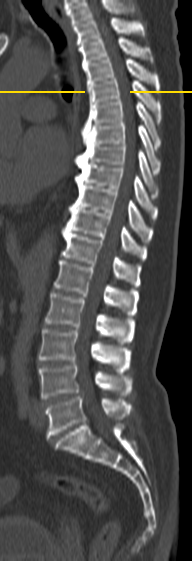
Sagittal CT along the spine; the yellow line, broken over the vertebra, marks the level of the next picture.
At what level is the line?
Level: T5.
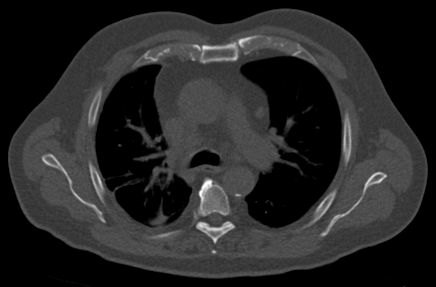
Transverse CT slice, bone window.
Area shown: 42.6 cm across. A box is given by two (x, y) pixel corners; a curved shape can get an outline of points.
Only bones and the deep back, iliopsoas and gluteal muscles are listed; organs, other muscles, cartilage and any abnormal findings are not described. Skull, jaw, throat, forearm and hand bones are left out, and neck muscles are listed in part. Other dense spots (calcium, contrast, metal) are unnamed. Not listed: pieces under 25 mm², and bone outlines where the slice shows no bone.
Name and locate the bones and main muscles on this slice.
On this slice:
T5: (198, 178)-(229, 216) and (197, 221)-(234, 242)
Left rib 3: (293, 45)-(316, 65)
Left rib 4: (343, 114)-(350, 164)
Left rib 5: (303, 192)-(334, 227)
Right rib 3: (132, 51)-(155, 68)
Right rib 4: (89, 89)-(100, 127)
Right rib 5: (90, 164)-(105, 203)
Right rib 6: (148, 230)-(181, 238) and (193, 212)-(197, 222)
Sternum: (199, 40)-(239, 63)
Left scapula: outline (378, 171) (386, 176) (379, 183) (369, 186) (358, 204) (340, 217) (322, 236) (332, 218) (347, 211) (359, 199) (367, 179)
Right scapula: outline (48, 153) (53, 155) (64, 168) (74, 191) (102, 213) (103, 221) (91, 207) (73, 194) (63, 172) (43, 161) (42, 156)
Left paraspinal muscles: (220, 232)-(257, 253)
Right paraspinal muscles: (173, 232)-(209, 253)